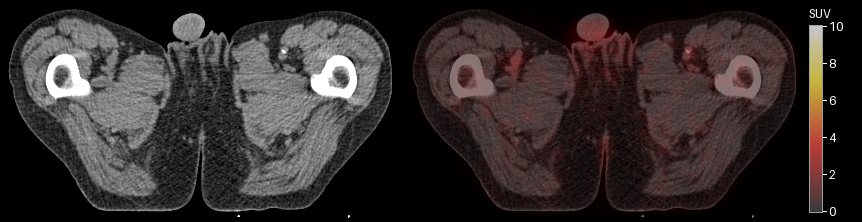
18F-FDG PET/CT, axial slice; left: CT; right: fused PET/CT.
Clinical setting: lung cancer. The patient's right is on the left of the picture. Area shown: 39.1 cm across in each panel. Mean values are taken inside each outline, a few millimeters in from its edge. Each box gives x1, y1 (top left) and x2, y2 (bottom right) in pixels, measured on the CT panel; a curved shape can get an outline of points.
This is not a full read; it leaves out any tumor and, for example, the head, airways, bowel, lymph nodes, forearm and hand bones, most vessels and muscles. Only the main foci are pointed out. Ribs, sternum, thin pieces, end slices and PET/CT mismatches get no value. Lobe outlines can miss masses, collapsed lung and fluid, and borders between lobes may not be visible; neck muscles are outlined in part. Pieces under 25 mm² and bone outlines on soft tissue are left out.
Level of the upper thighs, below the pelvic bones.
| Structure | Location | Uptake |
|---|---|---|
| left gluteus maximus | x1=248 y1=108 x2=344 y2=193 | SUVmean about 0.5 |
| right gluteus maximus | x1=62 y1=112 x2=148 y2=192 | SUVmean about 0.5 |
| left femur | x1=312 y1=55 x2=356 y2=98 | SUVmean about 0.9 |
| right femur | x1=46 y1=54 x2=90 y2=97 | SUVmean about 0.8 |